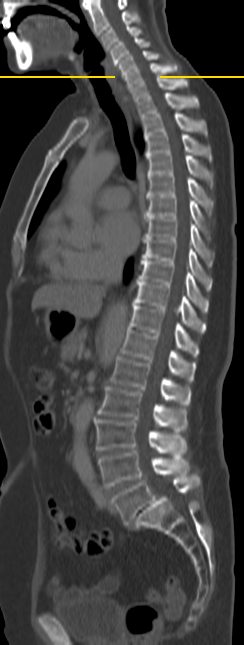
The yellow line on this side view shows where the following axial slice lies.
The line crosses the C6 vertebral body.
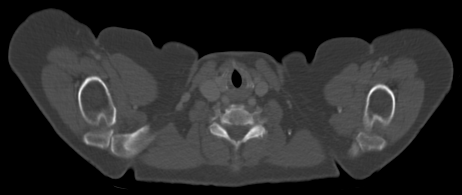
Axial CT, bone window.
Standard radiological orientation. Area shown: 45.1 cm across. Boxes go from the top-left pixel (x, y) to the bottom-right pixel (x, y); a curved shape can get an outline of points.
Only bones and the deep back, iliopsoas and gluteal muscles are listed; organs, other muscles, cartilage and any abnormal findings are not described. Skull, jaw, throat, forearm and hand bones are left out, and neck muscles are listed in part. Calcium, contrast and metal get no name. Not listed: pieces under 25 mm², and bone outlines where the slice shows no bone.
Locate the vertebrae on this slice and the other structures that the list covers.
On this slice:
- C6 vertebra: (211, 105) to (260, 124) and (235, 132) to (262, 147) and (258, 118) to (265, 124)
- Part of C7: (209, 123) to (239, 144) and (248, 125) to (265, 133)
- Left clavicle: (350, 143) to (358, 154)
- Right clavicle: (110, 126) to (150, 155)
- Left humerus: (362, 83) to (395, 132)
- Right humerus: (78, 75) to (116, 128)
- Left scapula: (358, 131) to (385, 149)
- Right scapula: (84, 127) to (114, 148)
- Left deep back muscles (part): (243, 140) to (267, 162)
- Right deep back muscles (part): (201, 137) to (228, 162)